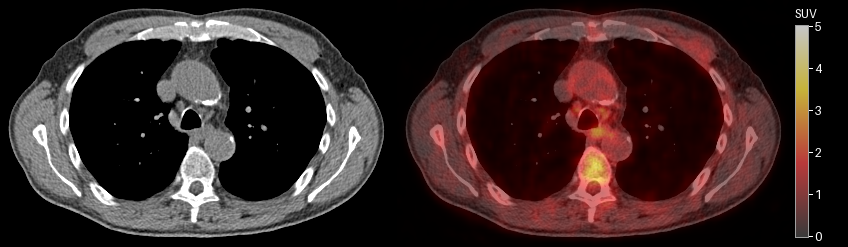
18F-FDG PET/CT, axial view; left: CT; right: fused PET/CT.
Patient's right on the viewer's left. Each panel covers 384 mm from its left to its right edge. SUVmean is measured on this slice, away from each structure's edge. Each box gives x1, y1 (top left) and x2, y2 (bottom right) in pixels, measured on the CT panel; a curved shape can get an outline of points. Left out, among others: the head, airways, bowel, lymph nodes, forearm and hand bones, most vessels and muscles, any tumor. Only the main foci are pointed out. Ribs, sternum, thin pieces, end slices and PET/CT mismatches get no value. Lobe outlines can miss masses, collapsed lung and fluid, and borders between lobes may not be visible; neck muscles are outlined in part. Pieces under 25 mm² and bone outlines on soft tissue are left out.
Thoracic level.
Structures:
- Left lower lobe: x1=219 y1=160 x2=293 y2=200; SUVmean about 0.5
- Left upper lobe: x1=211 y1=40 x2=326 y2=180; SUVmean about 0.4
- Right upper lobe: x1=70 y1=40 x2=187 y2=199; SUVmean about 0.4
- Aorta: x1=176 y1=61 x2=218 y2=102 and x1=204 y1=130 x2=235 y2=160; SUVmean about 1.4
- Left deep back muscles: x1=201 y1=203 x2=235 y2=223; SUVmean about 1.0
- Right deep back muscles: x1=151 y1=201 x2=189 y2=222; SUVmean about 1.0
- Left scapula: outline 353,126 360,137 342,169 309,199 309,195 341,166 348,152 349,131
- Right scapula: outline 40,124 46,131 51,163 64,178 74,185 79,194 50,165 45,148 33,134 34,128
- Sternum: x1=180 y1=21 x2=213 y2=40
- Vertebrae (parts of two levels): x1=170 y1=147 x2=218 y2=206 and x1=191 y1=209 x2=196 y2=220; SUVmean about 2.8
- Right ribs: x1=133 y1=33 x2=143 y2=39 and x1=67 y1=66 x2=83 y2=91 and x1=60 y1=110 x2=69 y2=134 and x1=70 y1=146 x2=79 y2=169 and x1=91 y1=184 x2=115 y2=205
- Left ribs: x1=250 y1=31 x2=275 y2=45 and x1=313 y1=69 x2=327 y2=89 and x1=327 y1=104 x2=333 y2=125 and x1=319 y1=135 x2=329 y2=153 and x1=293 y1=169 x2=312 y2=196